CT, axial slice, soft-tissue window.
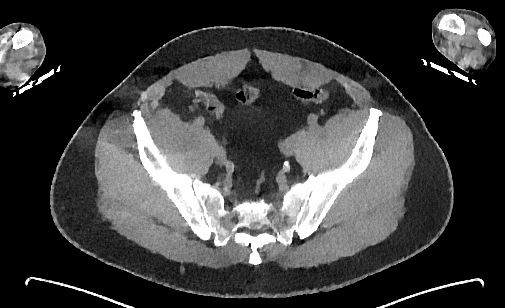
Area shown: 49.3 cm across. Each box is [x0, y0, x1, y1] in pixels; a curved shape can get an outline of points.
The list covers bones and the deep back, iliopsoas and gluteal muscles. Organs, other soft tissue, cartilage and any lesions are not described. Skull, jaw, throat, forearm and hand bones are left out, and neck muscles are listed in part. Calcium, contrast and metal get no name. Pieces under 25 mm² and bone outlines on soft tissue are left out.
Pelvis.
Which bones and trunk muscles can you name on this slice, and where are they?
Labeled structures:
- Left iliac bone: outline 371,108 378,109 381,114 369,163 354,179 344,184 317,228 302,239 298,231 302,212 313,191 313,178 340,168 347,160 367,124
- Right iliac bone: outline 135,111 139,111 155,150 173,171 191,180 192,193 208,220 206,239 201,239 192,230 166,189 156,182 141,162 133,130 132,114
- Sacrum: [195, 181, 312, 259]
- Left paraspinal muscles: [264, 244, 287, 260]
- Right paraspinal muscles: [223, 241, 248, 262]
- Left gluteus maximus: [298, 202, 400, 263]
- Right gluteus maximus: outline 101,196 114,199 158,226 197,239 213,252 213,263 172,257 137,242 104,214
- Left gluteus medius: outline 397,126 405,127 411,146 410,168 402,185 368,208 328,223 329,213 338,202 383,166
- Right gluteus medius: outline 104,130 114,133 123,166 140,184 170,202 179,212 179,220 166,222 125,201 109,197 100,188 95,169 95,147
- Left gluteus minimus: outline 381,118 390,119 396,127 384,163 367,180 355,181 371,160 375,132
- Right gluteus minimus: outline 121,121 130,124 137,158 159,184 160,191 135,177 124,166 117,138
- Left iliopsoas muscle: [294, 106, 370, 172]
- Right iliopsoas muscle: [146, 110, 213, 172]